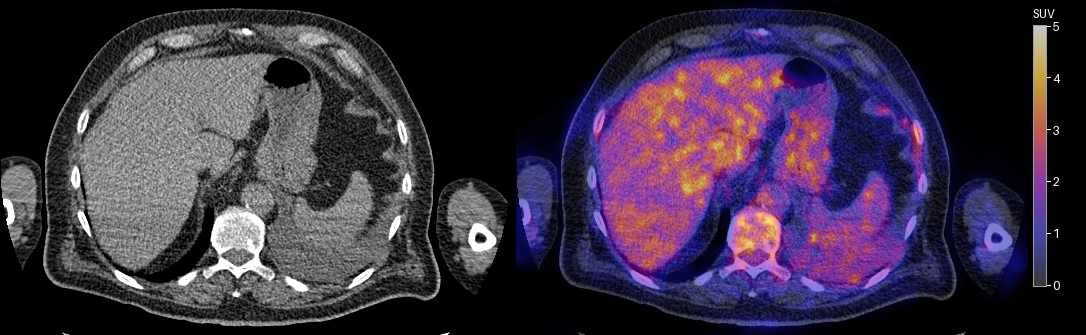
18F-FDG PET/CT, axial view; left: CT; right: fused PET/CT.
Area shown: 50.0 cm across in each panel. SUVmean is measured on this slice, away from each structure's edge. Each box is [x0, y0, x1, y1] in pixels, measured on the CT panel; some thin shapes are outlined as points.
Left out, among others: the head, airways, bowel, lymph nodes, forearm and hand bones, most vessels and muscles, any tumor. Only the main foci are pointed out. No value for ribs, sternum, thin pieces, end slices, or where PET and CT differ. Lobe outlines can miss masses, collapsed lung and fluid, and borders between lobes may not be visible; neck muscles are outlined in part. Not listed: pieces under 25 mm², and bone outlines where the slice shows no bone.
Lower chest and upper abdomen.
| Structure | Location | Uptake |
|---|---|---|
| liver | [83, 53, 274, 266] | SUVmean 2.5 |
| right lower lobe | outline 208,211 213,216 210,238 196,263 187,272 170,280 147,280 143,275 165,270 188,254 200,237 204,214 | - |
| spleen | [295, 171, 371, 246] | SUVmean 1.9, below the liver |
| stomach | [255, 56, 322, 190] | SUVmean 1.9; in or next to it: peak SUV 4.2 in this picture |
| aorta | [241, 184, 274, 213] | SUVmean 1.9, below the liver |
| inferior vena cava | [195, 158, 211, 170] | - |
| left deep back muscles | [243, 275, 294, 306] | SUVmean 0.8 |
| right deep back muscles | [178, 273, 231, 303] | SUVmean 0.7 |
| left humerus | [469, 223, 495, 251] | SUVmean 1.0 |
| right humerus | [1, 198, 13, 226] | - |
| vertebrae (parts of two levels) | [203, 211, 273, 280] and [234, 291, 239, 297] | SUVmean 2.9 |
| right ribs | [78, 111, 87, 133] and [72, 167, 79, 187] and [78, 211, 90, 234] and [114, 270, 142, 288] and [179, 271, 196, 283] | - |
| left ribs | [398, 122, 406, 143] and [403, 174, 410, 193] and [389, 217, 399, 238] and [349, 269, 372, 286] and [285, 277, 305, 289] | - |